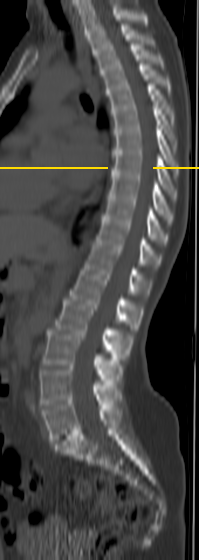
Sagittal CT along the spine; the yellow line, broken over the vertebra, marks the level of the next picture.
The slice is at T8.
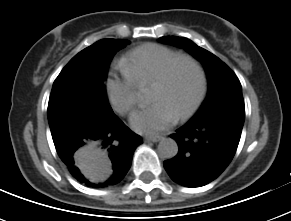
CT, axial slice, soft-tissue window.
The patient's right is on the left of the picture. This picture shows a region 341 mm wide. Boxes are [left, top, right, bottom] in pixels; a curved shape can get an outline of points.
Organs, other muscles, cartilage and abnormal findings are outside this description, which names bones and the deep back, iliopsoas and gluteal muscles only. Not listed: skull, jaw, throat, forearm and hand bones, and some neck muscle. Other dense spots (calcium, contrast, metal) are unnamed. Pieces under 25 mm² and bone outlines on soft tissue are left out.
Part of T7: [145, 195, 149, 202]. T8 vertebra at [133, 148, 160, 176] and [122, 180, 171, 193]. Left 4th rib: [200, 43, 213, 52]. The left 5th rib is at [235, 70, 245, 87]. Left 6th rib at [245, 98, 250, 116]. The left 7th rib is at [236, 129, 245, 155]. The left 8th rib is at [179, 183, 214, 193]. The right 4th rib is at [80, 42, 87, 49]. Right 5th rib at [50, 67, 60, 83]. Right 6th rib at [42, 93, 48, 111]. Right 7th rib: [47, 129, 55, 157]. Right 8th rib at [68, 178, 110, 194]. The sternum is at [133, 27, 156, 37]. Left scapula: [248, 143, 256, 150]. The right scapula is at [44, 162, 60, 180]. Left deep back muscles at [152, 190, 177, 200]. The right deep back muscles are at [114, 189, 143, 201].